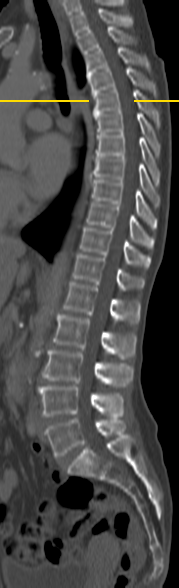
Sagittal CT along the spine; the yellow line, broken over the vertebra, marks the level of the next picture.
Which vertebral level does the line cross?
The slice is at T5.
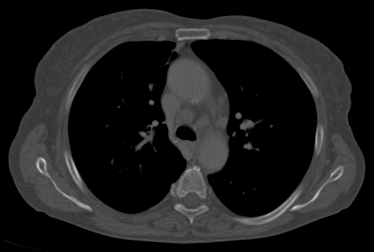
Transverse CT slice, bone window.
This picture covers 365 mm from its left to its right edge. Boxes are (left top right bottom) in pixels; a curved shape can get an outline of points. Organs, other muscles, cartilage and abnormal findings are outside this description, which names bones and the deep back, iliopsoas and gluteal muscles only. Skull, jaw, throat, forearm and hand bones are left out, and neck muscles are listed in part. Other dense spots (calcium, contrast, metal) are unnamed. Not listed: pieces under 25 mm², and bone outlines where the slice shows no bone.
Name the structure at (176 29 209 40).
Sternum.
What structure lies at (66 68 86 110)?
Right 4th rib.
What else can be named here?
Left 6th rib: outline 298,190 297,197 277,217 263,223 246,223 238,220 265,216 279,208
Left 5th rib: (315 127 322 155)
Left scapula: outline 339,166 343,169 341,175 337,179 328,182 315,199 300,208 291,209 292,206 303,204 311,199 330,174
Left 4th rib: (300 71 317 95)
Right scapula: outline 40,157 45,160 47,171 56,185 66,194 89,206 91,210 78,205 63,195 52,181 37,169 36,161
Right 5th rib: (66 153 83 190)
Right deep back muscles: (156 213 186 230)
Left deep back muscles: (196 213 225 230)
T5 vertebra: (176 167 206 198) and (174 204 209 221)